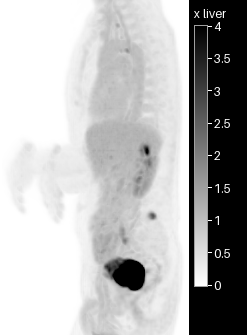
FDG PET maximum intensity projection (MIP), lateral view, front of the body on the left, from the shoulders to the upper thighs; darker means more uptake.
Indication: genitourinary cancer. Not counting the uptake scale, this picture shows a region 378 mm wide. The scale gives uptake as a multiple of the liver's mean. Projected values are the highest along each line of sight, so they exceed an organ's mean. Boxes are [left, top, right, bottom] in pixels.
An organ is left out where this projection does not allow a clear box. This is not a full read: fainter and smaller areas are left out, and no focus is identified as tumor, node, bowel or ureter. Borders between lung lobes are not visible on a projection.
Visible uptake, head to foot:
- Heart: [85, 70, 134, 121]; peak uptake 1.1 times the liver's mean
- Liver: [84, 111, 162, 189]; projected value about 1.1 x the liver's mean
- Urinary bladder: [103, 257, 145, 292]; peak above 4 times the liver's mean, the top of the scale
- Kidney region: [127, 135, 159, 201]; peak above 4 times the liver's mean, the top of the scale
Focal uptake in the buttock or hip region, at [149, 212, 156, 219]: peak uptake 2.7 times the liver's mean.